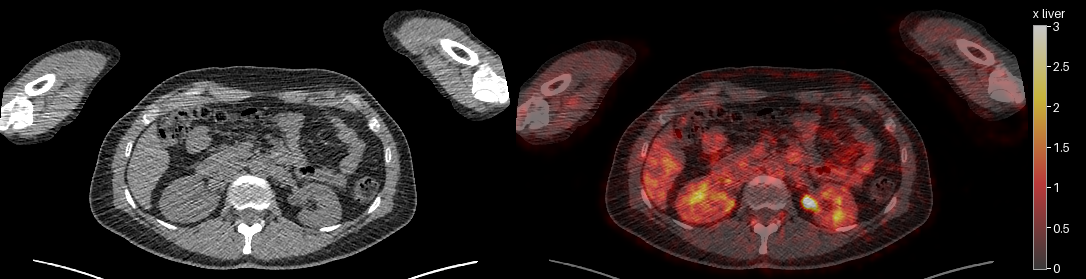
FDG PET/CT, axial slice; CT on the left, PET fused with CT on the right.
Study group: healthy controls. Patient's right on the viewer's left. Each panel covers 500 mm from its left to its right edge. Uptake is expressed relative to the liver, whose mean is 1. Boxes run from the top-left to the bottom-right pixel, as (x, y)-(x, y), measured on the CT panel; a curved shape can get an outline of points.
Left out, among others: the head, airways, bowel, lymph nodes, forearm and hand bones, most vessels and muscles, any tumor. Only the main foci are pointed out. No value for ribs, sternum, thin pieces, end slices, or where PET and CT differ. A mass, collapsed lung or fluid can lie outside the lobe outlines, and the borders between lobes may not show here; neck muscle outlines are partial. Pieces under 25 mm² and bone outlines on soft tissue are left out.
The slice passes through the abdomen.
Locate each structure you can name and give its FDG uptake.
On this slice:
Left kidney: (298, 183)-(341, 226); mean uptake 1.2 times the liver's
Right kidney: (159, 177)-(220, 222); mean uptake 1.3 times the liver's
Liver: (127, 123)-(169, 210); mean uptake on this slice 1.0 times the whole liver's mean
Pancreas: (212, 146)-(243, 163); mean uptake 0.5 times the liver's
Aorta: (250, 158)-(269, 176); mean uptake 0.8 times the liver's
Inferior vena cava: (218, 161)-(240, 177); mean uptake 0.8 times the liver's
Left deep back muscles: (254, 227)-(316, 257); mean uptake 0.2 times the liver's
Right deep back muscles: (180, 227)-(242, 255); mean uptake 0.2 times the liver's
Left psoas: (272, 202)-(277, 211)
Left humerus: (474, 89)-(497, 102)
Right humerus: (12, 122)-(26, 128)
Vertebrae (parts of two levels): (235, 176)-(263, 183) and (235, 202)-(268, 209) and (238, 224)-(260, 252)
Right ribs: (143, 115)-(148, 123) and (126, 142)-(131, 155) and (126, 190)-(134, 208) and (158, 221)-(176, 228)
Left ribs: (369, 119)-(379, 131) and (386, 149)-(390, 161) and (368, 198)-(379, 212) and (320, 226)-(337, 231)
Increased uptake in or close to the left kidney lies at (286, 196)-(300, 210) and (318, 212)-(324, 219); highest among them: peak over 3 x liver, where the scale ends. On PET there is increased uptake at (175, 191)-(186, 202), in or next to the right kidney (peak uptake 2.5 times the liver's mean).